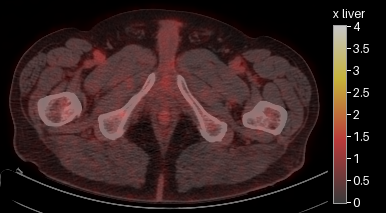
[18F]FDG PET/CT, transverse slice; PET fused with CT.
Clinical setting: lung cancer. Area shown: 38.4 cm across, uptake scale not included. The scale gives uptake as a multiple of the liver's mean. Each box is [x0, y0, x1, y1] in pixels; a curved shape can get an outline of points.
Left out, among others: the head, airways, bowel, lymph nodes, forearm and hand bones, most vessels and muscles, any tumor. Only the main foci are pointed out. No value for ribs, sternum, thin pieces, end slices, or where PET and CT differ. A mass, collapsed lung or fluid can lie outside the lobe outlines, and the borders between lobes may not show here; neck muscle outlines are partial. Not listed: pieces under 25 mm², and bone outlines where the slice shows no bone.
Pelvis.
On this slice:
- Left gluteus maximus: [178, 144, 279, 189]; mean uptake 0.3 times the liver's
- Right gluteus maximus: [45, 136, 146, 184]; mean uptake 0.3 times the liver's
- Left iliopsoas: [253, 90, 258, 96]
- Right iliopsoas: [69, 77, 78, 91]
- Left inferior pubic (ischiopubic) ramus and ischium: outline 176,75 183,78 189,92 208,114 226,124 220,140 210,142 202,136 198,120 175,80; mean uptake 0.5 times the liver's
- Right inferior pubic (ischiopubic) ramus and ischium: outline 152,73 155,78 126,118 121,135 115,139 105,137 100,130 98,117 123,107; mean uptake 0.5 times the liver's
- Left femur: [243, 100, 287, 134]; mean uptake 0.5 times the liver's
- Right femur: [36, 91, 81, 126]; mean uptake 0.5 times the liver's